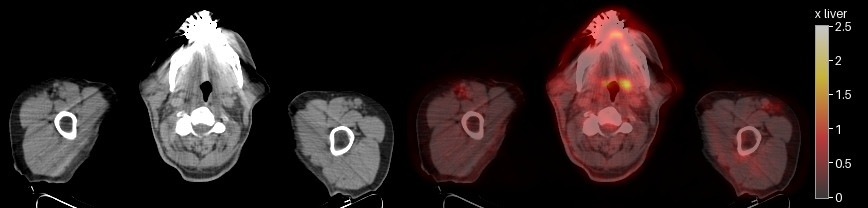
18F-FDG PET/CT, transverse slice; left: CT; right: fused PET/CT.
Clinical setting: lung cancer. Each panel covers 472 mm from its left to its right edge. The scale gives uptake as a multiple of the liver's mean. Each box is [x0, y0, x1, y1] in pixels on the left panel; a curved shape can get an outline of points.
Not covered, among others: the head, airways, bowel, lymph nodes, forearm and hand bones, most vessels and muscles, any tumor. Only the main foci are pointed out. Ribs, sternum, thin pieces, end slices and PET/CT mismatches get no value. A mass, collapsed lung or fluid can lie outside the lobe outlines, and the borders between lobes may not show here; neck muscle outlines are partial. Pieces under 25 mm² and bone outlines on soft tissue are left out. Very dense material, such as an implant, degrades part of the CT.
Level of the middle cervical spine.
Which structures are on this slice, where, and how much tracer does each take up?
Structures:
- Left humerus: [330, 125, 353, 154]; mean uptake 0.3 times the liver's
- Right humerus: [55, 110, 75, 138]; mean uptake 0.3 times the liver's
- Cervical vertebrae (parts of two levels): [190, 107, 212, 124] and [177, 112, 188, 117] and [222, 116, 227, 120] and [176, 118, 189, 132] and [211, 124, 224, 132] and [179, 125, 191, 134]
A focus of increased uptake lies at the level of the middle of the neck, left of the midline, in front of the spine, at [214, 80, 223, 87]; peak uptake 1.8 times the liver's mean.